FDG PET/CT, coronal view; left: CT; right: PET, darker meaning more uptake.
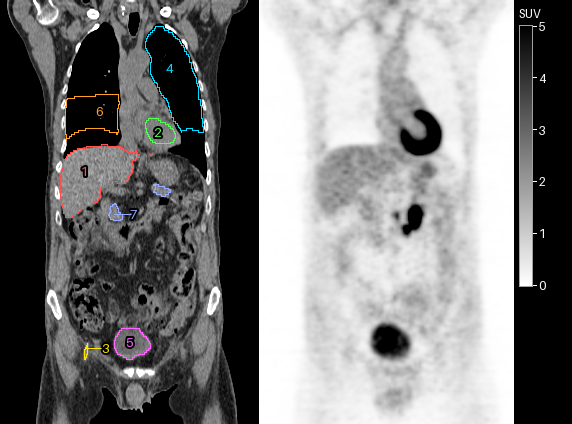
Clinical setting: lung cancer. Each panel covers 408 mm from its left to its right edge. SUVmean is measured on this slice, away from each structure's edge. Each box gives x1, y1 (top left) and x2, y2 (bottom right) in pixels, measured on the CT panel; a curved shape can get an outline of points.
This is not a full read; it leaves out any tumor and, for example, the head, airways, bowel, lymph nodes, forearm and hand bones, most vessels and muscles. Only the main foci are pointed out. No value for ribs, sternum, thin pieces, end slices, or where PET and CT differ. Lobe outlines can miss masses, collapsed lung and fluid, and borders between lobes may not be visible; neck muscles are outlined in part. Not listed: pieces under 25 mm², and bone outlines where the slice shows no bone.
The plane lies in the middle of the trunk.
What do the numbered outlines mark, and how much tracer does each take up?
1: liver, SUVmean about 2.1
2: left ventricle, SUVmean about 3.8
3: right external iliac or femoral artery
4: left upper lobe, SUVmean about 0.4
5: urinary bladder, peak over SUV 5, where the scale ends
6: right middle lobe, SUVmean about 0.3
7: pancreas, SUVmean about 2.3
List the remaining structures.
Left lower lobe: x1=170 y1=129 x2=205 y2=175; SUVmean about 0.3
Right lower lobe: x1=65 y1=129 x2=120 y2=155; SUVmean about 0.2
Right upper lobe: x1=67 y1=24 x2=118 y2=97; SUVmean about 0.3
Stomach: x1=146 y1=159 x2=178 y2=185; SUVmean about 2.3
Left thyroid lobe: x1=140 y1=6 x2=141 y2=16
Right thyroid lobe: x1=124 y1=17 x2=127 y2=23
Myocardium: outline 160,116 172,120 182,133 181,142 169,149 154,149 149,147 143,140 145,129 152,143 170,144 174,142 176,138 174,129 165,121 161,121 159,119; over SUV 5, where the scale ends
Right atrium: x1=118 y1=105 x2=142 y2=140; SUVmean about 1.7
Aorta: x1=126 y1=51 x2=149 y2=110; SUVmean about 1.5
Left external iliac or femoral artery: x1=180 y1=343 x2=184 y2=357
Inferior vena cava: x1=119 y1=135 x2=136 y2=151; SUVmean about 1.7
Portal and splenic vein: x1=105 y1=182 x2=125 y2=194 and x1=151 y1=186 x2=154 y2=190; SUVmean about 1.4
Pulmonary artery: x1=138 y1=77 x2=158 y2=100; SUVmean about 1.7
Left iliopsoas: x1=192 y1=308 x2=208 y2=354; SUVmean about 0.9
Right iliopsoas: x1=59 y1=317 x2=76 y2=357; SUVmean about 0.9
Left ilium: x1=207 y1=287 x2=219 y2=314; SUVmean about 1.1
Left pubic bone near the pubic tubercle: x1=137 y1=370 x2=153 y2=376
Right ilium: x1=47 y1=291 x2=60 y2=318; SUVmean about 1.1
Right pubic bone near the pubic tubercle: x1=124 y1=370 x2=132 y2=376
Left clavicle: x1=160 y1=8 x2=170 y2=16
Right clavicle: x1=87 y1=9 x2=98 y2=20; SUVmean about 0.5
Right humerus: x1=33 y1=0 x2=57 y2=23; SUVmean about 0.5
Vertebra: x1=127 y1=0 x2=132 y2=1
Right ribs: x1=90 y1=24 x2=98 y2=31 and x1=76 y1=43 x2=80 y2=52 and x1=67 y1=66 x2=71 y2=76 and x1=63 y1=86 x2=66 y2=93 and x1=61 y1=99 x2=64 y2=108 and x1=62 y1=118 x2=64 y2=128 and x1=61 y1=139 x2=65 y2=151 and x1=56 y1=161 x2=61 y2=172 and x1=55 y1=188 x2=58 y2=198 and x1=55 y1=212 x2=61 y2=224
Left ribs: x1=165 y1=24 x2=175 y2=33 and x1=182 y1=39 x2=186 y2=48 and x1=192 y1=62 x2=197 y2=72 and x1=198 y1=81 x2=202 y2=91 and x1=202 y1=99 x2=205 y2=110 and x1=204 y1=120 x2=206 y2=130 and x1=204 y1=143 x2=208 y2=155 and x1=206 y1=171 x2=209 y2=183 and x1=206 y1=197 x2=209 y2=213
There is increased uptake outside the named organs at x1=143 y1=204 x2=163 y2=234 (peak over SUV 5, where the scale ends).